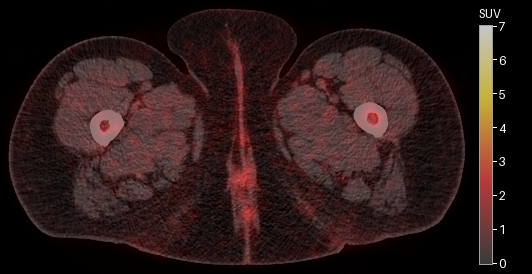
[18F]FDG PET/CT, transverse slice; fused image.
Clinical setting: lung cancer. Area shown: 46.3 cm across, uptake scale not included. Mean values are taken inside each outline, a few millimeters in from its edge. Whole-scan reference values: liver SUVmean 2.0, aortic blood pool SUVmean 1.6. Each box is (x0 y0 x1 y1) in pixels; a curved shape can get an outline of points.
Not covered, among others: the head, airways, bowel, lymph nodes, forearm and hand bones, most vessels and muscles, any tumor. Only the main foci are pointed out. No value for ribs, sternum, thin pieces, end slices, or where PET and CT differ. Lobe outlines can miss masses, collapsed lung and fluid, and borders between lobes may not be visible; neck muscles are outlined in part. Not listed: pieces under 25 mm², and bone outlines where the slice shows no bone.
Level of the upper thighs, below the pelvic bones.
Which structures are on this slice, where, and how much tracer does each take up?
Structures:
Right gluteus maximus: (80 174 108 210); SUVmean 0.4
Left femur: (354 102 387 137); SUVmean 1.4
Right femur: (90 110 123 145); SUVmean 1.1